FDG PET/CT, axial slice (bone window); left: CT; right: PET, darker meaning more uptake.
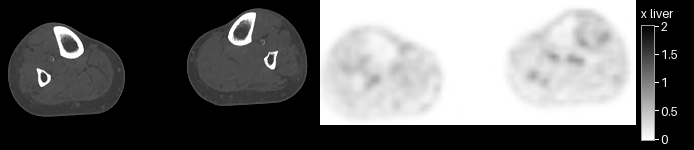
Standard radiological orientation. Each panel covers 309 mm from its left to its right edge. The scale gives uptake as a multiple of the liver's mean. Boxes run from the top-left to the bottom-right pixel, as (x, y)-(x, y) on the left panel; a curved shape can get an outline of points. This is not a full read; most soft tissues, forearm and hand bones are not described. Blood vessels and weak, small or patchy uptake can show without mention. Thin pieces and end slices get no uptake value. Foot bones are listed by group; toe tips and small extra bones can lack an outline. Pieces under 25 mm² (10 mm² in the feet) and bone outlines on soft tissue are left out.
Lower legs.
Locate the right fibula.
At (36, 66)-(51, 85).
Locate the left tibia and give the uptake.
At (228, 11)-(256, 45); about 0.1 x liver.
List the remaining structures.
Left fibula: (264, 49)-(278, 68)
Right tibia: (53, 25)-(83, 59); about 0.2 x liver